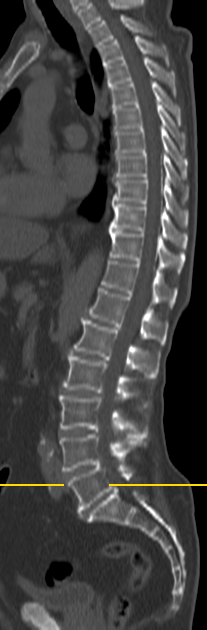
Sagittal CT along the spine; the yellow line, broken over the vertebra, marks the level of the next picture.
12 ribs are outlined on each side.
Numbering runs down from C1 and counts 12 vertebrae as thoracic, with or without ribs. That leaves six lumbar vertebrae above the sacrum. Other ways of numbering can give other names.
The slice is at L6.
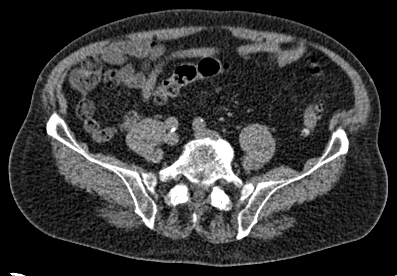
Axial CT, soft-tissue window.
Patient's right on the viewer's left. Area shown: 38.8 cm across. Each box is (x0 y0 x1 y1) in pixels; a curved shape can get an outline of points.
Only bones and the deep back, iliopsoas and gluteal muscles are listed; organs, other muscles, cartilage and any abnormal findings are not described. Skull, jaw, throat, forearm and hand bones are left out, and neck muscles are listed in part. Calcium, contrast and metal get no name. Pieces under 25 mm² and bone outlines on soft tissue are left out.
Structures:
- L6 vertebra: (160 139 241 186) and (174 189 186 205) and (211 195 221 208)
- Left ilium: outline 339,127 346,133 347,151 310,174 277,188 259,209 249,232 237,238 237,216 248,205 257,184 281,181 306,172 327,151 331,136
- Right ilium: outline 53,113 64,121 73,140 88,153 120,169 138,173 144,191 156,207 152,228 145,225 144,219 137,214 133,196 119,175 48,134 47,122
- Sacrum: (142 173 156 192) and (239 184 253 200)
- Left deep back muscles: (202 213 233 241)
- Right deep back muscles: (159 206 190 237)
- Left gluteus maximus: (257 216 293 235)
- Right gluteus maximus: (94 206 135 228)
- Left gluteus medius: outline 336,158 343,159 343,171 326,192 287,211 264,214 265,206 280,190 304,181
- Right gluteus medius: outline 51,141 58,142 83,161 118,179 132,199 130,205 119,205 63,177 54,161
- Left psoas: (239 125 273 166)
- Left iliacus: (260 167 295 178)
- Right psoas: (127 119 164 155)
- Right iliacus: (96 153 127 164)